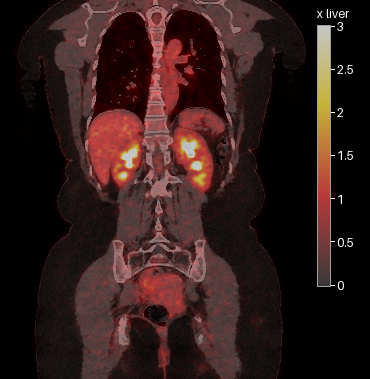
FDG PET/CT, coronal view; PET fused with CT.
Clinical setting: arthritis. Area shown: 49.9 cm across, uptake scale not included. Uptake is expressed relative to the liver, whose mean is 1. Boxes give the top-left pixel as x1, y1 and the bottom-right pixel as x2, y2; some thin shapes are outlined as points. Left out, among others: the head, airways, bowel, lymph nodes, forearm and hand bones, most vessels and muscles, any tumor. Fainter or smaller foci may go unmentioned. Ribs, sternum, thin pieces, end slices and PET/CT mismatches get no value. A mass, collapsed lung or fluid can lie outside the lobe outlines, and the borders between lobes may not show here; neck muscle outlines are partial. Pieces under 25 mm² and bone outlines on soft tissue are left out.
The plane lies in the back part of the trunk.
Outlined structures:
Left kidney: x1=174 y1=126 x2=212 y2=190; mean uptake 1.7 times the liver's
Right kidney: x1=112 y1=135 x2=139 y2=185; mean uptake 2.2 times the liver's
Liver: x1=89 y1=109 x2=140 y2=184; here 1.0 times the whole liver's mean
Left lower lobe: x1=171 y1=75 x2=226 y2=119; mean uptake 0.3 times the liver's
Right lower lobe: x1=93 y1=53 x2=151 y2=120; mean uptake 0.3 times the liver's
Left upper lobe: x1=165 y1=9 x2=221 y2=89; mean uptake 0.3 times the liver's
Right upper lobe: x1=97 y1=11 x2=151 y2=73; mean uptake 0.2 times the liver's
Spleen: x1=178 y1=108 x2=223 y2=130; mean uptake 0.7 times the liver's
Aorta: x1=165 y1=79 x2=179 y2=109 and x1=168 y1=40 x2=181 y2=67; mean uptake 0.9 times the liver's
Portal and splenic vein: x1=198 y1=126 x2=207 y2=129
Pulmonary artery: x1=178 y1=55 x2=184 y2=62
Left deep back muscles: x1=163 y1=189 x2=201 y2=243 and x1=158 y1=0 x2=175 y2=8; mean uptake 0.2 times the liver's
Right deep back muscles: x1=117 y1=188 x2=154 y2=245 and x1=136 y1=0 x2=150 y2=10; mean uptake 0.2 times the liver's
Left gluteus maximus: x1=204 y1=258 x2=237 y2=373; mean uptake 0.2 times the liver's
Right gluteus maximus: x1=76 y1=258 x2=117 y2=378; mean uptake 0.2 times the liver's
Left gluteus medius: x1=204 y1=245 x2=217 y2=278; mean uptake 0.3 times the liver's
Right gluteus medius: x1=102 y1=246 x2=112 y2=285; mean uptake 0.2 times the liver's
Left ilium: x1=189 y1=239 x2=205 y2=280; mean uptake 0.4 times the liver's
Left ischium: x1=196 y1=333 x2=202 y2=344
Left hip bone: x1=196 y1=316 x2=200 y2=322
Right ilium: x1=112 y1=239 x2=127 y2=282; mean uptake 0.4 times the liver's
Right hip bone: x1=118 y1=315 x2=128 y2=345
Sacrum: x1=161 y1=244 x2=191 y2=275 and x1=127 y1=244 x2=154 y2=275 and x1=146 y1=254 x2=173 y2=265; mean uptake 0.3 times the liver's
Left scapula: outline 196,0 204,1 225,0 224,3 225,7 228,8 232,14 231,18 232,24 235,26 239,26 239,29 237,30 237,32 233,32 232,26 230,24 229,10 226,9 221,3 210,3 209,2 197,3
Right scapula: outline 83,3 89,4 93,10 104,10 112,8 113,6 115,7 112,10 102,10 101,12 90,14 86,23 87,32 84,44 79,44 77,38 80,38 86,32 85,20 89,14 86,8 83,7
Vertebrae (parts of 16 levels): x1=152 y1=0 x2=157 y2=3 and x1=172 y1=3 x2=177 y2=7 and x1=146 y1=5 x2=167 y2=13 and x1=146 y1=13 x2=165 y2=29 and x1=149 y1=30 x2=164 y2=42 and x1=152 y1=43 x2=162 y2=53 and x1=154 y1=54 x2=160 y2=59 and x1=151 y1=76 x2=160 y2=88 and x1=149 y1=90 x2=162 y2=100 and x1=146 y1=103 x2=165 y2=115 and x1=144 y1=116 x2=168 y2=132 and x1=143 y1=135 x2=169 y2=149 and x1=164 y1=150 x2=169 y2=162 and x1=146 y1=151 x2=151 y2=164 and x1=142 y1=169 x2=181 y2=197 and x1=133 y1=178 x2=137 y2=182 and x1=168 y1=190 x2=171 y2=195 and x1=145 y1=191 x2=148 y2=197 and x1=154 y1=199 x2=162 y2=213 and x1=154 y1=218 x2=160 y2=228 and x1=149 y1=231 x2=168 y2=240; mean uptake 0.6 times the liver's
Right ribs: x1=108 y1=14 x2=119 y2=22 and x1=140 y1=14 x2=144 y2=19 and x1=99 y1=29 x2=105 y2=37 and x1=96 y1=44 x2=99 y2=50 and x1=93 y1=60 x2=96 y2=69 and x1=92 y1=78 x2=95 y2=88 and x1=91 y1=96 x2=95 y2=108 and x1=86 y1=118 x2=90 y2=129 and x1=84 y1=141 x2=87 y2=152 and x1=89 y1=166 x2=91 y2=175 and x1=97 y1=184 x2=99 y2=188
Left ribs: x1=202 y1=14 x2=212 y2=22 and x1=166 y1=16 x2=169 y2=20 and x1=214 y1=28 x2=220 y2=35 and x1=218 y1=41 x2=223 y2=50 and x1=220 y1=56 x2=225 y2=67 and x1=221 y1=74 x2=225 y2=85 and x1=221 y1=93 x2=225 y2=103 and x1=226 y1=114 x2=231 y2=125 and x1=230 y1=139 x2=234 y2=150 and x1=230 y1=164 x2=231 y2=173
On PET there is increased uptake at x1=180 y1=139 x2=196 y2=157, x1=191 y1=161 x2=201 y2=169 and x1=194 y1=174 x2=204 y2=183, in or next to the left kidney (highest among them: peak above 3 times the liver's mean, the top of the scale). On PET there is increased uptake at x1=118 y1=171 x2=126 y2=178 and x1=121 y1=146 x2=137 y2=167, in or next to the right kidney (brightest of these: peak above 3 times the liver's mean, the top of the scale).